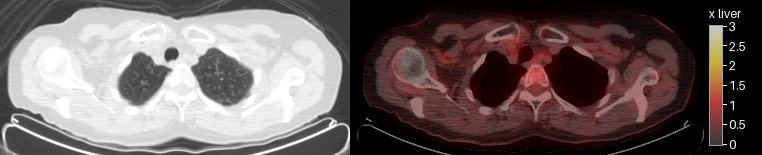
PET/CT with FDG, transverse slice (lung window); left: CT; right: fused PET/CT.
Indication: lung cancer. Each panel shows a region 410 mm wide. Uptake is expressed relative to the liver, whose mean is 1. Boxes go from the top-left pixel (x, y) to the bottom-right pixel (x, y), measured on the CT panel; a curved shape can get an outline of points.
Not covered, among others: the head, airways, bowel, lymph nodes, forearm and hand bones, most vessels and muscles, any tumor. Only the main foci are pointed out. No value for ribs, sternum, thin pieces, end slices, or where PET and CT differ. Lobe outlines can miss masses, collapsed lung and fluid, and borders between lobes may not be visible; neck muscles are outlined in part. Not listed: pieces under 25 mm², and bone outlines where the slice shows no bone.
The slice passes through the chest.
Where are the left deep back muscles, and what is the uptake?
At (186, 102) to (208, 122); mean uptake 0.3 times the liver's.
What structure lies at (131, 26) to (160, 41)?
Right clavicle.
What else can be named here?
Left upper lobe: (192, 47) to (252, 105); mean uptake 0.2 times the liver's
Right ribs: (119, 55) to (130, 71) and (146, 86) to (166, 109) and (112, 89) to (120, 100) and (125, 107) to (137, 113)
Left ribs: (219, 45) to (236, 58) and (253, 69) to (260, 83) and (198, 91) to (224, 112) and (244, 95) to (254, 106)
Right humerus: (38, 47) to (71, 84); mean uptake 0.2 times the liver's
Vertebra: (170, 65) to (194, 86) and outline (168, 93) (173, 93) (180, 97) (189, 94) (196, 96) (185, 105) (181, 115) (177, 104) (166, 96); mean uptake 0.9 times the liver's
Right deep back muscles: (152, 102) to (177, 121); mean uptake 0.4 times the liver's
Left clavicle: (192, 28) to (214, 42)
Left scapula: outline (292, 68) (303, 72) (303, 81) (288, 89) (293, 102) (288, 120) (284, 120) (284, 106) (279, 100) (266, 101) (251, 113) (243, 115) (250, 107) (268, 98) (286, 72); mean uptake 0.4 times the liver's
Right upper lobe: (119, 53) to (170, 105); mean uptake 0.2 times the liver's
Right scapula: outline (72, 70) (78, 78) (91, 86) (93, 96) (84, 89) (60, 85) and (56, 98) to (68, 115); mean uptake 0.2 times the liver's